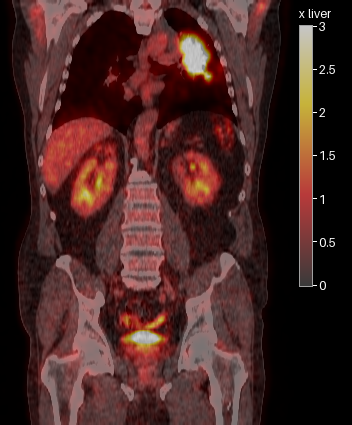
18F-FDG PET/CT, coronal slice; PET fused with CT.
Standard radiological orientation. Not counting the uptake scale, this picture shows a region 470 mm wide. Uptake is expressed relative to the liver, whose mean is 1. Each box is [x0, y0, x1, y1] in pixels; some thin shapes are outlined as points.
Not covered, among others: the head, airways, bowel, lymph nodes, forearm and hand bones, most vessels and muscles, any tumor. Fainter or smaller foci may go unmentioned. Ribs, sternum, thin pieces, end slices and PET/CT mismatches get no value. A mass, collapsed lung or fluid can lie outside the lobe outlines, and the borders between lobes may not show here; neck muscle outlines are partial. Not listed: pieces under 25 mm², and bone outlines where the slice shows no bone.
The plane lies in the middle of the trunk.
Anatomy and uptake:
- Left adrenal: [161, 137, 164, 146]
- Bladder: [148, 337, 152, 340]
- Left kidney: [172, 150, 218, 205]; about 1.3 x liver
- Right kidney: [71, 144, 117, 215] and [97, 147, 101, 149]; about 1.4 x liver
- Liver: [43, 119, 112, 193]; mean uptake on this slice 1.0 times the whole liver's mean
- Lower lobe of the left lung: [158, 78, 234, 127]; about 0.2 x liver
- Lower lobe of the right lung: [53, 84, 141, 133]; about 0.3 x liver
- Middle lobe of the right lung: [67, 75, 105, 90] and [105, 87, 107, 90]
- Upper lobe of the left lung: [165, 9, 199, 33] and [170, 75, 181, 80] and [202, 84, 219, 86] and [206, 37, 214, 55] and [186, 78, 189, 83]
- Upper lobe of the right lung: [69, 12, 140, 77]; about 0.2 x liver
- Pancreas: [198, 144, 202, 146]
- Spleen: [165, 119, 181, 136]
- Aorta: [134, 109, 158, 158] and [147, 22, 172, 55]; about 0.7 x liver
- Left iliac vein: [162, 275, 174, 299]
- Portal or splenic vein: [194, 137, 200, 143]
- Pulmonary artery: [159, 56, 172, 68]; about 0.8 x liver
- Left gluteus medius: [221, 266, 251, 349]; about 0.3 x liver
- Right gluteus medius: [37, 269, 67, 358]; about 0.3 x liver
- Left gluteus minimus: [211, 300, 233, 349]; about 0.2 x liver
- Right gluteus minimus: [53, 300, 77, 355]; about 0.4 x liver
- Left psoas muscle: [160, 197, 188, 271]; about 0.3 x liver
- Left iliopsoas muscle: [186, 269, 211, 296]; about 0.3 x liver
- Right psoas muscle: [97, 194, 123, 271]; about 0.3 x liver
- Right iliopsoas muscle: [73, 266, 98, 296]; about 0.3 x liver
- Left iliac bone and acetabulum: outline 222,253 229,253 234,261 237,262 238,268 237,265 232,265 224,280 214,284 210,294 210,311 212,327 216,337 215,343 198,343 194,349 190,350 191,358 196,362 196,368 181,368 178,371 178,359 189,321 186,300 191,300 192,297 199,297 200,294 207,290 211,278 217,278 221,274 220,259; about 0.2 x liver
- Left ischiopubic ramus and ischium: [159, 381, 170, 399]
- Right iliac bone and acetabulum: outline 59,256 68,256 70,271 74,275 75,283 82,294 85,294 89,300 94,300 97,294 101,294 102,302 98,309 97,324 103,334 112,359 112,374 109,371 98,371 97,366 101,356 98,355 95,349 76,349 73,346 78,330 79,306 69,275 56,265 56,259; about 0.4 x liver
- Right ischiopubic ramus and ischium: [121, 384, 133, 399]
- Sacrum: [123, 278, 158, 290]; about 0.6 x liver
- Left femur: [188, 337, 246, 424]; about 0.2 x liver
- Right femur: [42, 344, 99, 424]; about 0.3 x liver
- Left humerus: [234, 0, 254, 8]
- Right humerus: [38, 0, 59, 11]; about 0.2 x liver
- Left scapula: [206, 0, 247, 36] and [246, 78, 252, 105]; about 0.3 x liver
- Right scapula: [45, 0, 86, 46] and [39, 72, 46, 108]; about 0.4 x liver
- Vertebrae (parts of 7 levels): [131, 0, 142, 5] and [148, 0, 160, 5] and [130, 3, 153, 30] and [151, 3, 156, 8] and [129, 169, 150, 180] and [125, 184, 158, 205] and [121, 209, 160, 227] and [121, 231, 161, 252] and [121, 256, 163, 274]; about 0.6 x liver
- Right ribs: [116, 6, 129, 11] and [87, 12, 100, 27] and [73, 34, 78, 46] and [66, 56, 70, 65] and [63, 72, 67, 77] and [60, 84, 64, 93] and [55, 100, 60, 111] and [47, 125, 51, 136] and [38, 156, 42, 165] and [40, 184, 44, 196] and [50, 212, 54, 218]
- Left ribs: [156, 9, 161, 18] and [198, 19, 207, 30] and [214, 41, 220, 49] and [221, 56, 226, 65] and [226, 75, 230, 80] and [228, 87, 233, 96] and [232, 103, 236, 115] and [240, 131, 244, 143] and [245, 162, 249, 174] and [239, 191, 244, 199]
On PET there is increased uptake at [126, 331, 161, 346], in or next to the bladder (peak above the display maximum of 3 x liver). Increased uptake in or close to the left kidney lies at [192, 166, 194, 168], [197, 181, 199, 186] and [204, 187, 207, 190]; brightest of these: up to 2.2 x liver. Increased uptake in or close to the right kidney lies at [81, 187, 90, 202] and [96, 178, 100, 186]; brightest of these: up to 2.6 x liver.
An area of increased uptake lies in the chest, left of the midline, next to the upper lobe of the left lung, covering [178, 34, 212, 80]; peak above the display maximum of 3 x liver.
There is increased uptake outside the named organs at [159, 319, 162, 321] (up to 2.4 x liver).